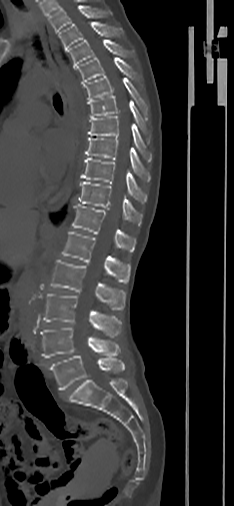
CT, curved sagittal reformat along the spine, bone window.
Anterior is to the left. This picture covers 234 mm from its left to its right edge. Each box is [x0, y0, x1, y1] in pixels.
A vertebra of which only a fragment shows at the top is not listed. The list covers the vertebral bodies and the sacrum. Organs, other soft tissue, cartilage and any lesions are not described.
T1: [42, 0, 55, 12] (only partly shown). T2: [51, 11, 68, 25]. T3: [61, 24, 80, 43]. The T4 vertebra is at [70, 41, 91, 59]. The T5 vertebra is at [80, 58, 102, 77]. T6: [87, 77, 111, 95]. T7 at [91, 96, 116, 113]. T8 at [91, 114, 119, 133]. T9 at [88, 138, 117, 155]. The T10 vertebra is at [85, 158, 114, 179]. T11 at [81, 180, 110, 204]. The T12 vertebra is at [75, 204, 103, 231]. The L1 vertebra is at [65, 232, 95, 259]. L2: [52, 261, 86, 288]. The L3 vertebra is at [46, 294, 77, 320]. L4 at [43, 328, 74, 355]. The L5 vertebra is at [53, 356, 86, 387]. The sacrum and coccyx are at [68, 378, 145, 495].